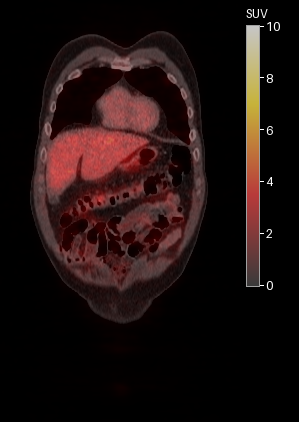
[18F]FDG PET/CT, coronal reformat; PET fused with CT.
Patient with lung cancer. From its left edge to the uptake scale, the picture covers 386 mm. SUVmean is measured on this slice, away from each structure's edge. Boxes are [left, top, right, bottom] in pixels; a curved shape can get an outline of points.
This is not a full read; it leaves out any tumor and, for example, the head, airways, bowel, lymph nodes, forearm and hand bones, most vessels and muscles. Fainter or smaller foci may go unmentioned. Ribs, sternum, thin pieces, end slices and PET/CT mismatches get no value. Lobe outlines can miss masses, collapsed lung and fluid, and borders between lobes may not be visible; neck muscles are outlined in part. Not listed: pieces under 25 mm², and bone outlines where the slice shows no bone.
The plane lies in the front part of the trunk.
| Structure | Location | Uptake |
|---|---|---|
| gallbladder | [49, 195, 58, 203] | - |
| liver | [46, 129, 147, 196] | mean SUV 3.0 |
| middle lobe of the right lung | [51, 83, 111, 136] | mean SUV 0.4 |
| upper lobe of the left lung | [126, 68, 189, 142] | mean SUV 0.4 |
| upper lobe of the right lung | [61, 69, 120, 93] | mean SUV 0.5 |
| stomach with its contents | [134, 146, 156, 166] | mean SUV 1.6 |
| heart muscle | [127, 96, 159, 130] | mean SUV 1.6 |
| left ventricle | [134, 101, 154, 127] | mean SUV 2.1 |
| right ventricle | [98, 84, 134, 128] | mean SUV 1.8 |
| sternum | [112, 56, 130, 70] | - |
| right ribs | [68, 73, 75, 78] and [56, 84, 62, 93] and [51, 103, 55, 112] and [45, 124, 50, 136] and [40, 148, 45, 158] | - |
| left ribs | [167, 75, 175, 82] and [180, 88, 186, 98] and [188, 109, 191, 117] and [189, 129, 194, 140] and [193, 148, 198, 160] | - |